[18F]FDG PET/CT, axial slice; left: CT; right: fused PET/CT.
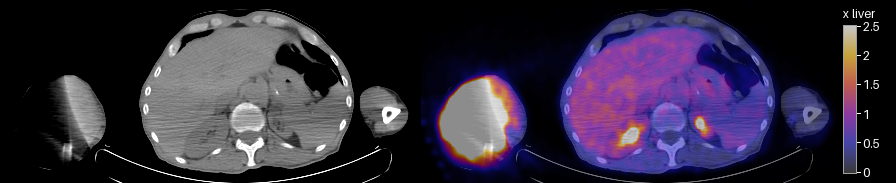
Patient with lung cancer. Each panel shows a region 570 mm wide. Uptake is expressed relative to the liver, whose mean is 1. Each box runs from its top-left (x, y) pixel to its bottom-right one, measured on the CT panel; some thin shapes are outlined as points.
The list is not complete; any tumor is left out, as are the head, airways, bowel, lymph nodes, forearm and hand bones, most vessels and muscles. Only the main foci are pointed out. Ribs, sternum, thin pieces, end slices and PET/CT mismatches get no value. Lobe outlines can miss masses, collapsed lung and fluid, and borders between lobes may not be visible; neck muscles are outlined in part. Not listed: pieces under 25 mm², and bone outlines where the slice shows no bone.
Level of the lung bases and upper abdomen.
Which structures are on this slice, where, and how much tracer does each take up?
Left kidney, (270, 109) to (293, 141), about 2.3 x liver. The right kidney is at (185, 116) to (217, 157), about 1.3 x liver. Liver (149, 27) to (282, 155): mean uptake on this slice 1.0 times the whole liver's mean. Lower lobe of the left lung: outline (302, 42) (315, 46) (325, 53) (337, 71) (330, 65) (312, 56). The middle lobe of the right lung is at (183, 32) to (209, 45). Spleen (287, 88) to (339, 146): about 0.7 x liver. The stomach with its contents is at (273, 64) to (309, 108), about 0.8 x liver. Aorta, (243, 83) to (266, 101), about 0.8 x liver. The IVC is at (216, 90) to (235, 107), about 0.8 x liver. Left paraspinal muscles, (256, 144) to (305, 164), about 0.4 x liver. Right paraspinal muscles (202, 149) to (246, 168): about 0.5 x liver. The left humerus is at (382, 106) to (399, 123), about 0.2 x liver. Vertebrae (parts of two levels), (229, 102) to (265, 133) and (259, 138) to (262, 144) and (236, 140) to (239, 146) and outline (258, 141) (261, 146) (253, 152) (252, 159) (254, 165) (250, 166) (248, 165) (249, 157) (247, 153) (238, 147) (240, 144) (251, 146), about 0.6 x liver. Right ribs at (155, 67) to (160, 75) and (146, 87) to (149, 94) and (144, 104) to (147, 112) and (151, 132) to (157, 141) and (212, 149) to (220, 153) and (176, 158) to (184, 162). The left ribs are at (330, 56) to (337, 64) and (342, 76) to (346, 85) and (347, 96) to (350, 105) and (340, 120) to (345, 129) and (282, 144) to (293, 147) and (316, 145) to (325, 150).
Increased uptake in or close to the left kidney lies at (274, 118) to (284, 130); peak above the display maximum of 2.5 x liver. Increased uptake in or close to the right kidney lies at (199, 127) to (217, 145); peak above the display maximum of 2.5 x liver.
An area of increased uptake lies at the level of the lower chest or upper abdomen, 27 cm right of the midline, covering (18, 78) to (87, 160); peak above the display maximum of 2.5 x liver.